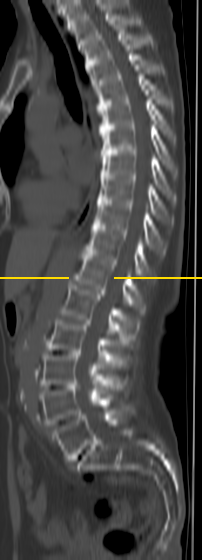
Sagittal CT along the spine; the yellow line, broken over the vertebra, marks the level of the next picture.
Level: T12.
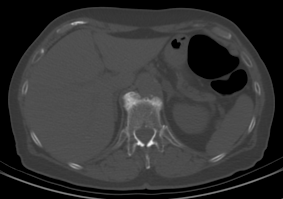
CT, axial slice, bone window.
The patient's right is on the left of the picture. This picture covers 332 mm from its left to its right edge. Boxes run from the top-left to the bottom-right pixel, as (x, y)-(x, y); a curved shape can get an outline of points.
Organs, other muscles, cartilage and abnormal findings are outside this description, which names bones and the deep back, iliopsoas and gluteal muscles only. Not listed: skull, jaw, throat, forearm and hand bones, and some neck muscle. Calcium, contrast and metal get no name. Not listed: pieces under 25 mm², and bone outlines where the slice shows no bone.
| Structure | Location |
|---|---|
| part of T11 | (146, 156)-(149, 168) |
| T12 vertebra | (126, 104)-(167, 155) |
| left 8th rib | (242, 53)-(251, 66) |
| left 9th rib | (254, 82)-(260, 94) |
| left 10th rib | (248, 117)-(255, 132) |
| left 11th rib | (210, 153)-(225, 161) |
| left 12th rib | (163, 126)-(181, 146) |
| right 8th rib | (33, 50)-(42, 61) |
| right 9th rib | (22, 81)-(27, 94) |
| right 10th rib | (31, 131)-(40, 146) |
| right 11th rib | (68, 162)-(81, 169) |
| right 12th rib | (118, 129)-(127, 143) |
| left deep back muscles | (153, 149)-(200, 175) |
| right deep back muscles | (90, 153)-(141, 178) |